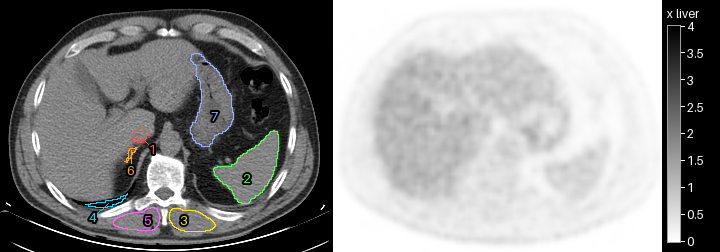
18F-FDG PET/CT, axial view; CT on the left, PET in inverted gray scale on the right.
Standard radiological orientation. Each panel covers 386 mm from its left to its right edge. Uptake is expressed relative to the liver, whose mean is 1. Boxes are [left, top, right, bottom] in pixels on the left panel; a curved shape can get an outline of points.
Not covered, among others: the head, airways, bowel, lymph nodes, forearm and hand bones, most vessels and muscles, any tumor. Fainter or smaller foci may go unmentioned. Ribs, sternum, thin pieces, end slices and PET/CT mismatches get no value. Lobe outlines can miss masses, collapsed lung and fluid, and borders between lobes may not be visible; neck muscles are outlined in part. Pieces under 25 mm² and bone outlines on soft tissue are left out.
Lower chest and upper abdomen.
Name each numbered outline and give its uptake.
1: inferior vena cava
2: spleen, mean uptake 0.6 times the liver's
3: left deep back muscles, mean uptake 0.3 times the liver's
4: right lower lobe
5: right deep back muscles, mean uptake 0.4 times the liver's
6: right adrenal gland
7: stomach, mean uptake 0.6 times the liver's
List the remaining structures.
Gallbladder: [74, 62, 99, 97]
Liver: [37, 39, 198, 199]; mean uptake on this slice 1.0 times the whole liver's mean
Aorta: [160, 132, 181, 154]; mean uptake 0.7 times the liver's
Portal and splenic vein: [110, 100, 135, 120]
Vertebrae (parts of two levels): [135, 157, 187, 209] and [162, 209, 166, 224]; mean uptake 0.5 times the liver's
Right ribs: [35, 81, 44, 106] and [32, 132, 39, 154] and [47, 182, 72, 208] and [102, 201, 130, 216]
Left ribs: [280, 73, 291, 94] and [288, 128, 295, 151] and [269, 171, 286, 197] and [208, 208, 240, 220]